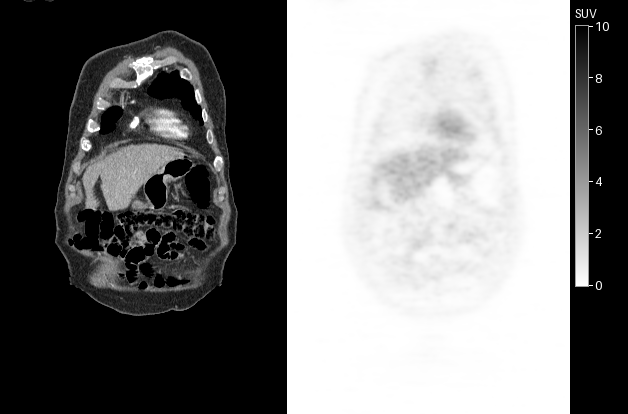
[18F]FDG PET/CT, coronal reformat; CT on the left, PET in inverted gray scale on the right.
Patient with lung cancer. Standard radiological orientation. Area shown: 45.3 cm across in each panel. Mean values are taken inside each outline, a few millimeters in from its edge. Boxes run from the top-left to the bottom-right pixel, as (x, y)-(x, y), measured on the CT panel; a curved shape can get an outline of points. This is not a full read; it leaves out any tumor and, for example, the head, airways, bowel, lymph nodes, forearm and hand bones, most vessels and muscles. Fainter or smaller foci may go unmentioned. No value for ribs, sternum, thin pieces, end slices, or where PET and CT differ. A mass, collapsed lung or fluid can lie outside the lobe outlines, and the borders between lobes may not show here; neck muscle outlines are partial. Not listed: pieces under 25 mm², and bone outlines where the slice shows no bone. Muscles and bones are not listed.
The plane lies in the front part of the trunk.
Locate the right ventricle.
At (154, 108)-(187, 136).
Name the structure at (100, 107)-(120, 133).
Right middle lobe.
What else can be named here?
Liver: (83, 144)-(183, 210); SUVmean 2.1
Stomach: (131, 155)-(193, 210); SUVmean 0.6
Left upper lobe: (149, 71)-(202, 122); SUVmean 0.6